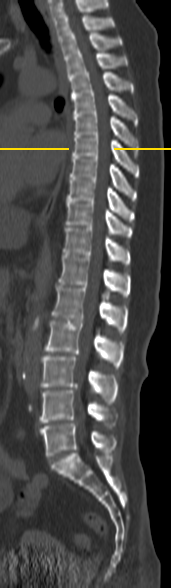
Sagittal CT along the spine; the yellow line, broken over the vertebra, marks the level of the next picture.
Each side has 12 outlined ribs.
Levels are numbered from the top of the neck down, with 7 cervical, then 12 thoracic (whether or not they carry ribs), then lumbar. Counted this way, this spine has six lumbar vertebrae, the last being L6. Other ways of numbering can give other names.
The line crosses the T8 vertebral body.
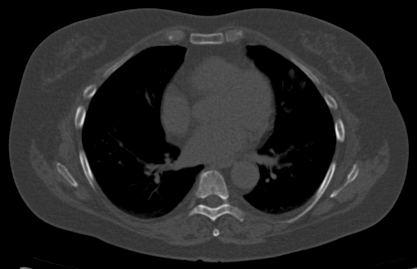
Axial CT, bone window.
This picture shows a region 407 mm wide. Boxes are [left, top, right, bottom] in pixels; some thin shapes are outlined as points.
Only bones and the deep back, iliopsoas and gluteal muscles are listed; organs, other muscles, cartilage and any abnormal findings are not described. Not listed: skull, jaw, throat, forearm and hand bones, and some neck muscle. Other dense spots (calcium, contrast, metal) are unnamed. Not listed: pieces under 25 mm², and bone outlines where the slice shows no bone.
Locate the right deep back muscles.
At [166, 216, 209, 238].
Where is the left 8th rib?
Outline 332,164 334,164 334,169 330,181 316,203 298,216 296,220 289,223 284,221 294,219 314,201 317,191 320,189 324,177.
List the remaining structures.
Right scapula: [57, 163, 76, 186]
Sternum: [188, 33, 224, 43]
Right 6th rib: [84, 85, 96, 98]
Right 5th rib: [104, 53, 131, 75]
T8 vertebra: [189, 171, 243, 220]
Right 8th rib: [80, 151, 96, 190]
Left deep back muscles: [220, 217, 260, 236]
Left scapula: [331, 165, 358, 196]
Part of T7: [214, 228, 219, 235]
Right 7th rib: [75, 107, 85, 129]
Left 6th rib: [324, 94, 336, 109]
Left 7th rib: [335, 120, 343, 141]
Left 5th rib: [292, 59, 319, 83]